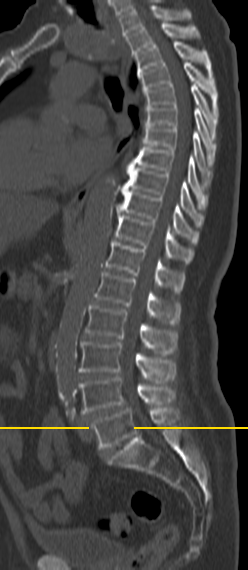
The yellow line on this side view shows where the following axial slice lies.
Level: L5.
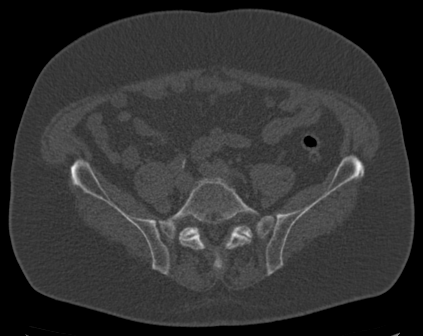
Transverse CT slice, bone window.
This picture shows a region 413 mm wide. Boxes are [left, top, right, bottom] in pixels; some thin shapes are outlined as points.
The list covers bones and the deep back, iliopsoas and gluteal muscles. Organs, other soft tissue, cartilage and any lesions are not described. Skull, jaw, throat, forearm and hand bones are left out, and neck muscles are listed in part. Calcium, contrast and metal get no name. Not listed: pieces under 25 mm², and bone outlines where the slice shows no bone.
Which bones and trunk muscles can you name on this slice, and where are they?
| Structure | Location |
|---|---|
| L5 vertebra | [171, 179, 256, 223] and [227, 233, 249, 248] and [182, 235, 203, 249] |
| left ilium | outline 348,155 360,159 363,175 336,189 293,222 281,252 283,264 267,275 265,250 273,235 276,216 295,212 318,198 333,180 337,165 |
| right ilium | outline 79,158 89,162 102,189 120,207 136,218 155,221 159,240 169,252 169,274 153,269 147,239 135,224 106,201 73,184 70,168 |
| sacrum | [254, 216, 273, 237] and [159, 219, 175, 240] and [244, 227, 250, 235] and [180, 228, 192, 235] |
| left deep back muscles | [228, 250, 261, 286] |
| right deep back muscles | [174, 249, 213, 288] |
| left gluteus medius | [287, 182, 356, 254] |
| right gluteus medius | outline 74,192 101,202 135,228 146,242 147,255 139,257 83,220 74,206 |
| left psoas | [250, 164, 292, 200] |
| left iliacus | outline 330,170 333,171 329,183 315,197 292,209 282,209 285,202 304,188 320,181 |
| right psoas | [136, 164, 172, 204] |
| right iliacus | outline 97,173 138,199 147,208 147,214 134,214 117,203 105,191 |